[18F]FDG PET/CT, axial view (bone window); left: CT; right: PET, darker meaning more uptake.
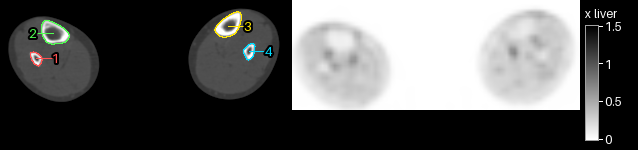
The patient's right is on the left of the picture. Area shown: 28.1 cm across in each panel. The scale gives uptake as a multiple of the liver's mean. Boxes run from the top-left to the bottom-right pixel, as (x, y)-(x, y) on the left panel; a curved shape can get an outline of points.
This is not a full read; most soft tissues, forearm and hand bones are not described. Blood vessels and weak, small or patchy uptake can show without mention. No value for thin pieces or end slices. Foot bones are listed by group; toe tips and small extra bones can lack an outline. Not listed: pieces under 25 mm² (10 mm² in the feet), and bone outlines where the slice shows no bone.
The slice passes through the lower legs.
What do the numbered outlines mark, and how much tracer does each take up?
1: right fibula
2: right tibia, mean uptake 0.2 times the liver's
3: left tibia, mean uptake 0.2 times the liver's
4: left fibula